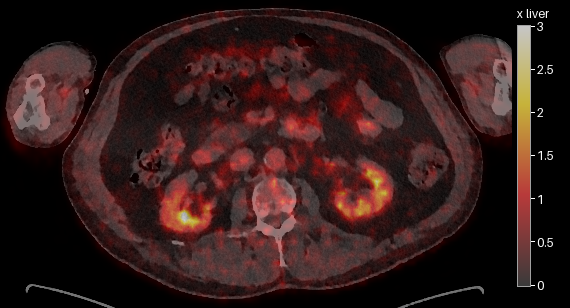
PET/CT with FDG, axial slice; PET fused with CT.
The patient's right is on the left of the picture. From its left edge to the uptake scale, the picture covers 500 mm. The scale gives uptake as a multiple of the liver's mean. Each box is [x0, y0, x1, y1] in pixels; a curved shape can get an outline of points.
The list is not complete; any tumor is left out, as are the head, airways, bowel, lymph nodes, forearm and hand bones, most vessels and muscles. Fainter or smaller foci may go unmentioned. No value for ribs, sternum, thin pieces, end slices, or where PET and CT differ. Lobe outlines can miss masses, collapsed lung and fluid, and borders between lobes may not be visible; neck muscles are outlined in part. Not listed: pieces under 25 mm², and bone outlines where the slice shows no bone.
Abdominal level.
| Structure | Location | Uptake |
|---|---|---|
| left kidney | [335, 158, 393, 214] | - |
| right kidney | [159, 170, 211, 230] | - |
| pancreas | [215, 122, 249, 143] | about 0.4 x liver |
| aorta | [264, 147, 286, 169] | about 0.8 x liver |
| IVC | [230, 149, 254, 169] | about 0.8 x liver |
| left paraspinal muscles | [286, 230, 370, 276] | about 0.3 x liver |
| right paraspinal muscles | [191, 239, 276, 282] | about 0.2 x liver |
| left psoas muscle | [298, 182, 316, 213] | about 0.1 x liver |
| right psoas muscle | [232, 191, 247, 222] | about 0.2 x liver |
| vertebra | outline 269,176 283,179 291,186 294,205 291,212 269,212 261,216 260,221 277,230 291,214 299,222 280,237 283,264 273,235 257,230 251,235 229,236 243,233 257,224 252,196 255,186 263,177 | about 0.7 x liver |
| right rib | [172, 240, 183, 244] | - |
On PET there is increased uptake at [374, 179, 379, 186], in or next to the left kidney (up to 2.6 x liver). Increased uptake in or close to the right kidney lies at [178, 211, 196, 224]; peak above the display maximum of 3 x liver.